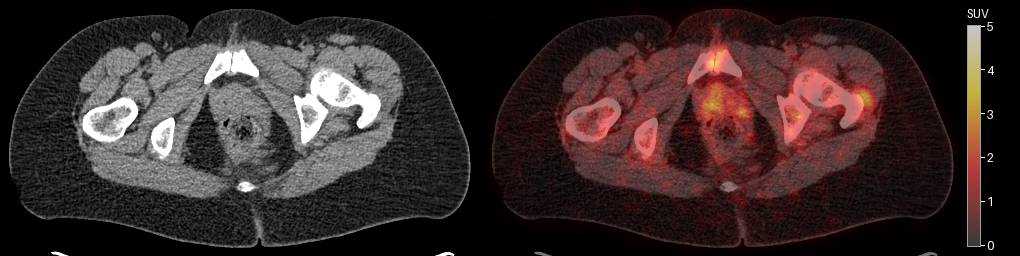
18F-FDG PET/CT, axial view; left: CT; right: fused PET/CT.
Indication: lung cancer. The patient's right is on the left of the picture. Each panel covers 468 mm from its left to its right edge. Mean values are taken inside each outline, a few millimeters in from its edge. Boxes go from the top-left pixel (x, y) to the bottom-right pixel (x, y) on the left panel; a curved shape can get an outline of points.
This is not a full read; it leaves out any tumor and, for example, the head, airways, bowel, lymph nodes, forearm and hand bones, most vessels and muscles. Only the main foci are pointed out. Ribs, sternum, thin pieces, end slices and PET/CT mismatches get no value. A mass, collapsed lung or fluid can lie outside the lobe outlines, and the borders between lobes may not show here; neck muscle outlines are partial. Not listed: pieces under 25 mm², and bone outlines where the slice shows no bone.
Pelvic level.
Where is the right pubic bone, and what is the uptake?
At (204, 52) to (231, 83); SUVmean about 1.3.
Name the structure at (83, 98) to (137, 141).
Right femur, SUVmean about 1.2.
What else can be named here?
Coccyx or lowest sacrum: (238, 181) to (252, 191)
Left pubic bone: (232, 49) to (258, 77); SUVmean about 1.5
Left iliopsoas: (318, 47) to (354, 77); SUVmean about 0.8
Right ischium: (152, 118) to (174, 157); SUVmean about 1.5
Right gluteus maximus: (87, 145) to (218, 197); SUVmean about 0.5
Left femur: (311, 70) to (380, 127); SUVmean about 1.4
Left acetabulum and ischium: (293, 95) to (326, 143); SUVmean about 1.8
Left gluteus maximus: (272, 124) to (391, 197); SUVmean about 0.6
Right iliopsoas: (124, 76) to (144, 97); SUVmean about 0.9